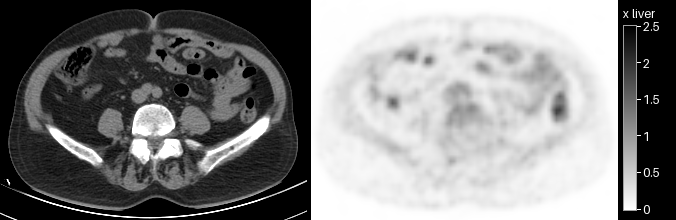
18F-FDG PET/CT, axial slice; CT on the left, PET in inverted gray scale on the right.
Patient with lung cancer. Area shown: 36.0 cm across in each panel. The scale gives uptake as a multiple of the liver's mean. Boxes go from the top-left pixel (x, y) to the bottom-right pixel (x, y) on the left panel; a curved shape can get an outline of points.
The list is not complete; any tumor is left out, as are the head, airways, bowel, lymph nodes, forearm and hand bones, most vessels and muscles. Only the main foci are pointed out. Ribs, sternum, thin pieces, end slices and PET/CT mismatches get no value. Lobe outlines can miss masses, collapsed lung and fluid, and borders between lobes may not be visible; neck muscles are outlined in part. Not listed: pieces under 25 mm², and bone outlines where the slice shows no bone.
Level of the iliac crests.
Left common iliac artery at (152, 87) to (161, 97). Right common iliac artery at (142, 83) to (151, 94). Inferior vena cava: (133, 91) to (145, 101). Left deep back muscles, (161, 160) to (196, 187), mean uptake 0.3 times the liver's. Right deep back muscles, (102, 155) to (150, 189), mean uptake 0.3 times the liver's. The left psoas is at (181, 107) to (207, 133), mean uptake 0.5 times the liver's. The right psoas is at (100, 110) to (122, 138), mean uptake 0.4 times the liver's. The left ilium is at outline (263, 118) (268, 120) (268, 125) (257, 138) (223, 158) (207, 172) (200, 165) (208, 151) (231, 142), mean uptake 0.5 times the liver's. The right ilium is at outline (49, 127) (92, 150) (101, 161) (93, 164) (68, 150) (53, 137), mean uptake 0.5 times the liver's. The vertebrae (parts of two levels) are at (132, 105) to (174, 134) and (167, 140) to (181, 154) and (187, 141) to (196, 145) and (160, 144) to (177, 158) and (133, 145) to (147, 161), mean uptake 0.8 times the liver's.